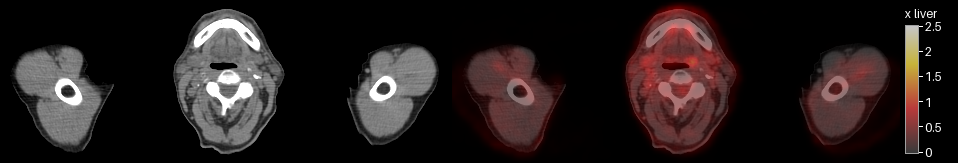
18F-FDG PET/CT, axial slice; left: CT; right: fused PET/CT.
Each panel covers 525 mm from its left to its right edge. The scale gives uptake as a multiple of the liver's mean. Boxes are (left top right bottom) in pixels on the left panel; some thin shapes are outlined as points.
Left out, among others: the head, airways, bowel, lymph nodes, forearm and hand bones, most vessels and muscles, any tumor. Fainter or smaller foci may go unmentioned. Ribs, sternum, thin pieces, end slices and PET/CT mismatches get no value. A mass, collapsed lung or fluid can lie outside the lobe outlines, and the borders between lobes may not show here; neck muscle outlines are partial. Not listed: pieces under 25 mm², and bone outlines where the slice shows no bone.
Level of the middle cervical spine.
[{"structure": "left humerus", "location": "(370 76 396 100)", "uptake": "mean uptake 0.3 times the liver's"}, {"structure": "right humerus", "location": "(55 78 81 104)", "uptake": "mean uptake 0.2 times the liver's"}, {"structure": "cervical vertebrae (parts of two levels)", "location": "(218 70 238 83) and (207 82 217 87) and (240 83 251 93) and outline 208,87 216,88 226,99 233,97 239,89 243,89 249,95 239,96 222,114 222,103 216,96 208,92"}]